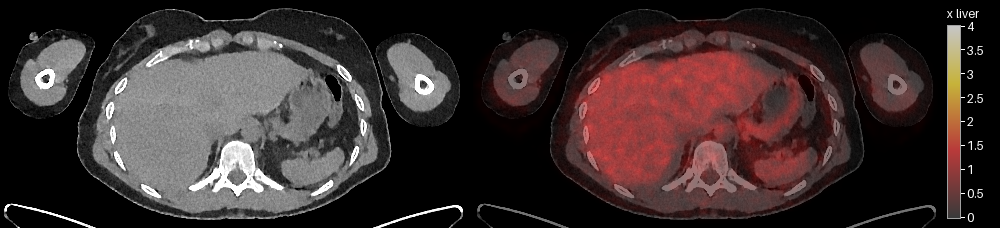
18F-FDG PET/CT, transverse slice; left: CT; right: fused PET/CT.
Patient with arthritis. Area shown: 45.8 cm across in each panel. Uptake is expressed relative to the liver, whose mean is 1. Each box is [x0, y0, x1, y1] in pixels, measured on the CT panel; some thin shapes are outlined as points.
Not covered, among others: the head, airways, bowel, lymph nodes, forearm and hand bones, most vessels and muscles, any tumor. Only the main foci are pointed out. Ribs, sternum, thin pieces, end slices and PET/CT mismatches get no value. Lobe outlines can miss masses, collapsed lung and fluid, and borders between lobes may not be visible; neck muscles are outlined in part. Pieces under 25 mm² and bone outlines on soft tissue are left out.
Abdomen.
Structures:
- Right adrenal gland: [208, 140, 213, 151]
- Liver: [114, 51, 309, 188]; here 1.0 times the whole liver's mean
- Pancreas: [271, 113, 289, 132]
- Spleen: [282, 149, 344, 184]; mean uptake 0.7 times the liver's
- Stomach: [282, 74, 330, 139]; mean uptake 0.4 times the liver's
- Aorta: [242, 120, 261, 141]; mean uptake 0.8 times the liver's
- Inferior vena cava: [207, 123, 227, 139]; mean uptake 0.7 times the liver's
- Left deep back muscles: [241, 191, 300, 208]; mean uptake 0.3 times the liver's
- Right deep back muscles: [178, 189, 234, 207]; mean uptake 0.3 times the liver's
- Left humerus: [415, 74, 434, 95]; mean uptake 0.3 times the liver's
- Right humerus: [35, 68, 55, 89]; mean uptake 0.2 times the liver's
- Vertebra: [212, 141, 263, 194]; mean uptake 0.6 times the liver's
- Right ribs: [145, 52, 165, 66] and [115, 78, 126, 94] and [105, 103, 112, 119] and [110, 127, 115, 143] and [115, 152, 124, 170] and [190, 170, 218, 190] and [142, 184, 160, 197]
- Left ribs: [338, 66, 351, 82] and [355, 95, 363, 110] and [361, 120, 366, 136] and [349, 147, 357, 165] and [255, 170, 281, 189] and [310, 181, 331, 196]